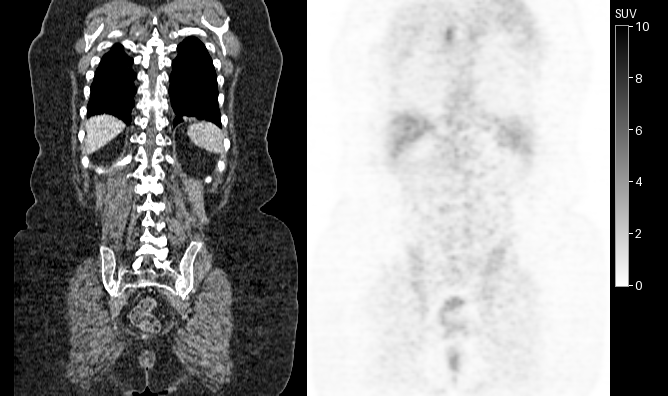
FDG PET/CT, coronal slice; CT on the left, PET in inverted gray scale on the right.
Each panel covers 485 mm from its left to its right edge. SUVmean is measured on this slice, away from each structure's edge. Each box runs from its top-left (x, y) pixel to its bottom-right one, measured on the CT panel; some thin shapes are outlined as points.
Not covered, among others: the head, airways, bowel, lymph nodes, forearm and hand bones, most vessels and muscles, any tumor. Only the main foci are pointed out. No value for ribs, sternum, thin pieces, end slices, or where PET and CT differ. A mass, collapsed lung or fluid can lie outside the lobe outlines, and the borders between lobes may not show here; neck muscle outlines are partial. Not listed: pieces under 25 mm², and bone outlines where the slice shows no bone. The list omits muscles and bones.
The plane lies in the back part of the trunk.
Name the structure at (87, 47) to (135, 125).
Right lower lobe, SUVmean 0.7, well below the liver.
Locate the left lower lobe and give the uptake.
At (169, 38) to (219, 127); SUVmean 0.6, well below the liver.
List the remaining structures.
Spleen: (188, 122) to (222, 151); SUVmean 2.4, below the liver
Liver: (85, 114) to (123, 153); SUVmean 3.0